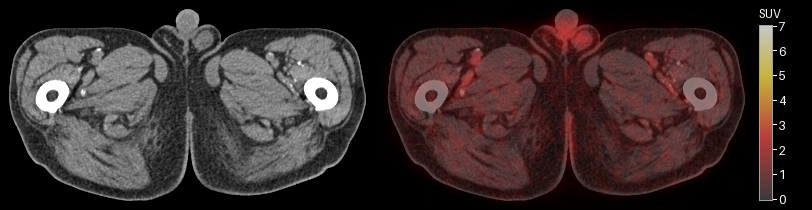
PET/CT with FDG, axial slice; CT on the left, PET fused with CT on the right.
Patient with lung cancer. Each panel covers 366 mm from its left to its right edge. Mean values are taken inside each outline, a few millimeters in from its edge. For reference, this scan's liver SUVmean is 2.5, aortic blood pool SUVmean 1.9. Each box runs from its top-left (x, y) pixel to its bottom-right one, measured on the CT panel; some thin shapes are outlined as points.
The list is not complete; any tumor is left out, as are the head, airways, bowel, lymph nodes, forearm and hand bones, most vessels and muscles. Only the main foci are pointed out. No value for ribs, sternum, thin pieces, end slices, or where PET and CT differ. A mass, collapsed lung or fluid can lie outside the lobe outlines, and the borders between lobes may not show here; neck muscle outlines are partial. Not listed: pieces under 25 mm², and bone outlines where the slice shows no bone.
Upper thighs.
Outlined structures:
- Left gluteus maximus: (253, 126) to (317, 169); mean SUV 0.8
- Right gluteus maximus: (53, 123) to (143, 183); mean SUV 0.8
- Left femur: (304, 77) to (337, 110); mean SUV 0.6
- Right femur: (36, 80) to (68, 112); mean SUV 0.7